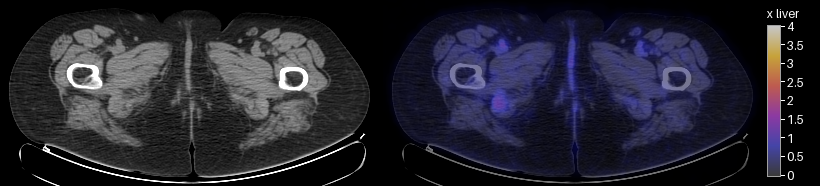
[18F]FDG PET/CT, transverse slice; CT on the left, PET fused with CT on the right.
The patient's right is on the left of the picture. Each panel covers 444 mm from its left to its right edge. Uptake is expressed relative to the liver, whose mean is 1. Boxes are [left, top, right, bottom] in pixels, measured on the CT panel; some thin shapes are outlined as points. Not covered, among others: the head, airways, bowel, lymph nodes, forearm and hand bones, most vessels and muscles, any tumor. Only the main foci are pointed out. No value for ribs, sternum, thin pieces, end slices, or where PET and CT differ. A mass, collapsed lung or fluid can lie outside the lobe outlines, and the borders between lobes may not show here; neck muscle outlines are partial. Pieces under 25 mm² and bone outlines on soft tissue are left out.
Level of the upper thighs, below the pelvic bones.
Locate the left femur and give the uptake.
At [279, 67, 308, 90]; mean uptake 0.3 times the liver's.
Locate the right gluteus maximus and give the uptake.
At [66, 97, 131, 142]; mean uptake 0.3 times the liver's.
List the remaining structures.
Right femur: [66, 63, 101, 89]; mean uptake 0.4 times the liver's
Left gluteus maximus: [248, 100, 309, 145]; mean uptake 0.3 times the liver's